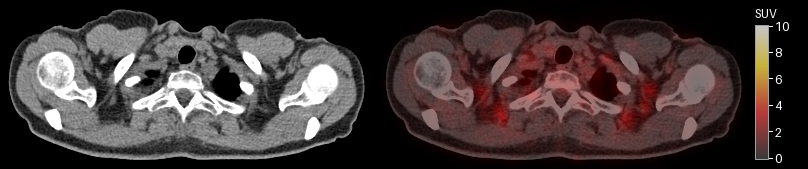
18F-FDG PET/CT, axial slice; left: CT; right: fused PET/CT.
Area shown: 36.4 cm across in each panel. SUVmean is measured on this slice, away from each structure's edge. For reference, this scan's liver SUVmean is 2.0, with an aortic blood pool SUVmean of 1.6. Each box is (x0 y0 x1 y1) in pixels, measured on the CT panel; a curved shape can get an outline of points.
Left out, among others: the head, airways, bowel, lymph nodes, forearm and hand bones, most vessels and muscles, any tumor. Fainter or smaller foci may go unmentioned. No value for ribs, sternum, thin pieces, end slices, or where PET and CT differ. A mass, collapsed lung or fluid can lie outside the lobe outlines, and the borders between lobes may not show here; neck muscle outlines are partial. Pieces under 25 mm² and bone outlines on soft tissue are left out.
Level of the thoracic inlet.
| Structure | Location | Uptake |
|---|---|---|
| upper lobe of the left lung | (215 69 238 97) | - |
| left lobe of the thyroid | (185 38 202 50) | - |
| right lobe of the thyroid | (171 38 184 56) | - |
| left paraspinal muscles | (187 111 214 136) | mean SUV 0.8 |
| right paraspinal muscles | (152 109 178 131) | mean SUV 0.9 |
| left clavicle | (242 50 260 72) | - |
| right clavicle | (116 52 135 79) | - |
| left humerus | (304 65 336 99) | mean SUV 0.5 |
| right humerus | (37 52 73 91) | mean SUV 0.4 |
| left scapula | (280 82 323 109) and (305 117 319 139) | mean SUV 0.8 |
| right scapula | (54 80 95 106) and (45 109 61 129) | mean SUV 0.8 |
| vertebrae (parts of two levels) | (169 71 202 88) and outline 172,91 181,108 186,108 198,92 218,109 218,113 193,107 183,119 174,105 149,110 152,103 | mean SUV 1.7 |
| right ribs | (126 77 138 85) and (133 86 167 108) | - |
| left ribs | (239 82 252 93) and outline 203,88 225,102 240,106 243,110 238,113 223,109 219,111 214,102 204,95 | - |
A focus of increased uptake lies in the lower neck or upper chest, right of the midline, at (119 108 128 122); SUV up to 3.8 here. A focus of increased uptake lies in the lower neck or upper chest, left of the midline, at (245 113 252 123); SUV up to 3.2 here. Focal uptake in the lower neck or upper chest, left of the midline, at (268 88 274 92): SUV up to 3.1 here.